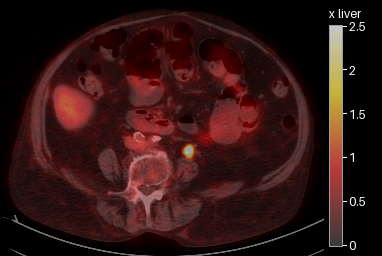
18F-FDG PET/CT, transverse slice; PET fused with CT.
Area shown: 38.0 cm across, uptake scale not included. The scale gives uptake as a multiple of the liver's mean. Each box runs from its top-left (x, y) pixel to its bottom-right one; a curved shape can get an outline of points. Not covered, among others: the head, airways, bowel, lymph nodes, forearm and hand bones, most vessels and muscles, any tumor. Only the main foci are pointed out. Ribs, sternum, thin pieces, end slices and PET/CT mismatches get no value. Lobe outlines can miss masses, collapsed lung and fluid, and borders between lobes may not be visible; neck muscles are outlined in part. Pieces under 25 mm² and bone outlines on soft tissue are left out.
The slice passes through the abdomen.
Anatomy and uptake:
- Liver: (53, 84) to (94, 129); mean uptake on this slice 0.9 times the whole liver's mean
- Left common iliac artery: (150, 136) to (160, 142)
- Right common iliac artery: (133, 132) to (144, 142)
- Left common iliac vein: (139, 142) to (147, 147)
- Right common iliac vein: (125, 137) to (135, 147)
- Left deep back muscles: (153, 200) to (198, 229); mean uptake 0.3 times the liver's
- Right deep back muscles: (96, 201) to (143, 230); mean uptake 0.3 times the liver's
- Left psoas: (177, 158) to (196, 181); mean uptake 0.4 times the liver's
- Right psoas: (100, 150) to (117, 178); mean uptake 0.3 times the liver's
- Vertebra: outline (156, 152) (164, 153) (165, 156) (159, 162) (168, 170) (168, 177) (158, 184) (136, 186) (144, 196) (161, 189) (165, 191) (159, 199) (153, 198) (150, 201) (151, 223) (147, 225) (146, 209) (140, 197) (129, 201) (121, 195) (110, 193) (126, 189) (129, 168) (135, 158) (155, 155); mean uptake 0.5 times the liver's
There is also increased uptake at (184, 146) to (192, 155) (peak above 2.5 times the liver's mean, the top of the scale), outside the named organs.